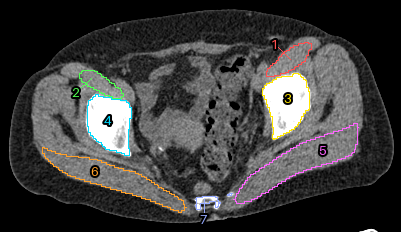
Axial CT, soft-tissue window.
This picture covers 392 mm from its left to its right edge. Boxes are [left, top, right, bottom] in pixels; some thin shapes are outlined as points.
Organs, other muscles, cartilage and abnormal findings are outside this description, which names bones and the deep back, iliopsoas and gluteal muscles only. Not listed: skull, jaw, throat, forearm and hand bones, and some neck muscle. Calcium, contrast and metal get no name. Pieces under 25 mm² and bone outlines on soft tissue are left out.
Pelvic level.
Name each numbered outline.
1: left iliopsoas
2: right iliopsoas
3: left ilium and acetabulum
4: right ilium and acetabulum
5: left gluteus maximus
6: right gluteus maximus
7: sacrum
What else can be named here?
Left gluteus medius: [318, 60, 358, 132]
Right gluteus medius: [32, 93, 77, 155]
Left gluteus minimus: [304, 63, 329, 127]
Right gluteus minimus: outline 65,99 69,99 75,116 89,136 100,145 100,149 81,141 68,126 61,112